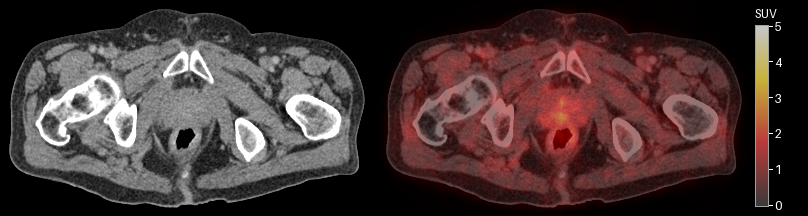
[18F]FDG PET/CT, transverse slice; CT on the left, PET fused with CT on the right.
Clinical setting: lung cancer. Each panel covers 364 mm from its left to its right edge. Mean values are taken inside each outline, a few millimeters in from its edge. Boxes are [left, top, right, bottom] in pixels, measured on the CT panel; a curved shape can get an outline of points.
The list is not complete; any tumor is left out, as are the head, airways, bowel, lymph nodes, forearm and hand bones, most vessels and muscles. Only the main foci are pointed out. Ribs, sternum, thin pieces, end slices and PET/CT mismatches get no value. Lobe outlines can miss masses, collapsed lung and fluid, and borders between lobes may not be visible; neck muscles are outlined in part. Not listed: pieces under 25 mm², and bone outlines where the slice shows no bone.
Pelvic level.
Outlined structures:
- Right femoral artery: [91, 46, 96, 51] and [98, 47, 103, 53]
- Right femoral vein: [106, 49, 113, 54]
- Left gluteus maximus: outline 335,141 345,143 347,154 344,159 330,165 286,171 225,187 206,188 201,183 204,175 226,167 260,163; SUVmean 0.7
- Right gluteus maximus: outline 34,143 71,157 125,161 162,178 167,188 163,191 143,190 85,171 38,165 29,156 29,146; SUVmean 0.7
- Left iliopsoas: [283, 69, 308, 91]; SUVmean 0.7
- Right iliopsoas: [60, 51, 93, 77]; SUVmean 0.9
- Left ischium: [235, 118, 264, 160]; SUVmean 0.8
- Left pubic body: [191, 51, 213, 83]; SUVmean 1.2
- Right ischium: [104, 101, 136, 146]; SUVmean 0.8
- Right pubic body: [163, 51, 187, 77]; SUVmean 1.0
- Left femur: [286, 94, 340, 139]; SUVmean 0.5
- Right femur: [36, 75, 119, 145]; SUVmean 0.4